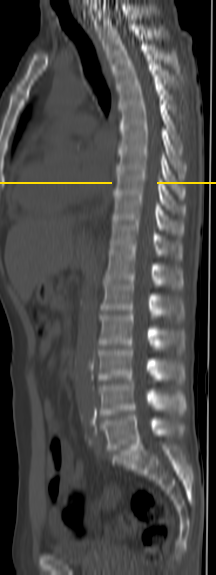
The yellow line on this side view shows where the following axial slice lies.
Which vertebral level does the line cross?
The line runs through the body of T9.
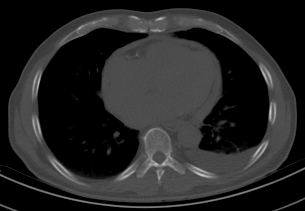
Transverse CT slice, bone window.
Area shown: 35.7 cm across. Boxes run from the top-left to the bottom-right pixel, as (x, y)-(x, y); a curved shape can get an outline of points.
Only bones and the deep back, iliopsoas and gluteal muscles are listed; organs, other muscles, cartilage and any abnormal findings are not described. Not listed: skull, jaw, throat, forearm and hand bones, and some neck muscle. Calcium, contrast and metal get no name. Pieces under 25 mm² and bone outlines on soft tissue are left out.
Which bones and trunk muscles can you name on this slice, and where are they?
[{"structure": "part of T8", "location": "(156, 169)-(163, 179)"}, {"structure": "T9 vertebra", "location": "(136, 128)-(184, 176)"}, {"structure": "left 5th rib", "location": "(217, 28)-(238, 42)"}, {"structure": "left 6th rib", "location": "(260, 64)-(272, 88)"}, {"structure": "left 7th rib", "location": "(269, 102)-(275, 124)"}, {"structure": "left 8th rib", "location": "(245, 141)-(267, 169)"}, {"structure": "left 9th rib", "location": "(182, 163)-(215, 178)"}, {"structure": "right 5th rib", "location": "(59, 31)-(79, 44)"}, {"structure": "right 6th rib", "location": "(32, 70)-(40, 99)"}, {"structure": "right 7th rib", "location": "(32, 116)-(41, 143)"}, {"structure": "right 8th rib", "location": "outline (49, 157) (53, 158) (78, 181) (87, 185) (76, 183) (67, 178) (52, 164)"}, {"structure": "right 9th rib", "location": "(116, 154)-(145, 180)"}, {"structure": "sternum", "location": "(137, 20)-(157, 31)"}, {"structure": "left deep back muscles", "location": "(163, 170)-(199, 190)"}, {"structure": "right deep back muscles", "location": "(123, 172)-(156, 191)"}]